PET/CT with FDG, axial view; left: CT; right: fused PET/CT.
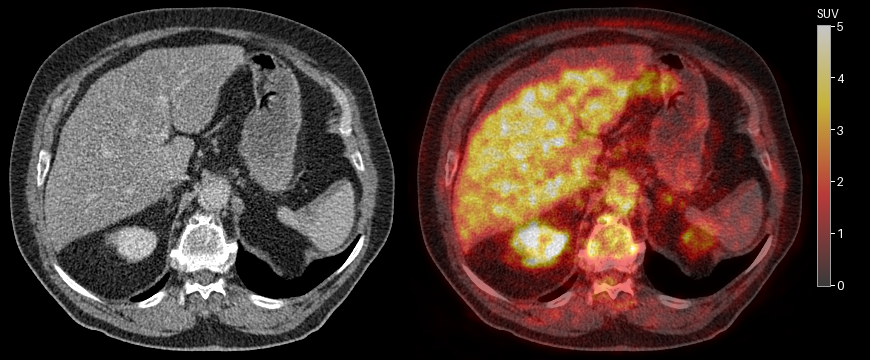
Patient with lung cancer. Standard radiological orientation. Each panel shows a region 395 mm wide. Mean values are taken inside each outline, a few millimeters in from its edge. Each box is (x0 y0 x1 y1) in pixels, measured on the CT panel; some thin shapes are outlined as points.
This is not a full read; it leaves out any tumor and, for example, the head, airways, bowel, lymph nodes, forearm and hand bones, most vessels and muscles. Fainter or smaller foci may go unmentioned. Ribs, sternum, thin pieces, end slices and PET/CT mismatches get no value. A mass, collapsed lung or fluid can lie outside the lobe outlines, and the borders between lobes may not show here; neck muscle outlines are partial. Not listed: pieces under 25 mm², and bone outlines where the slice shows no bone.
Lower chest and upper abdomen.
[{"structure": "right adrenal", "location": "(159 182 178 210)"}, {"structure": "right kidney", "location": "(111 227 155 258)", "uptake": "mean SUV 4.6"}, {"structure": "liver", "location": "(45 45 244 250)", "uptake": "mean SUV 3.0"}, {"structure": "lower lobe of the left lung", "location": "outline 356,239 346,260 303,294 276,298 262,295 250,289 237,272 240,247 264,262 280,278 295,279 307,271 311,262 340,255", "uptake": "mean SUV 0.1"}, {"structure": "lower lobe of the right lung", "location": "(134 275 167 300)"}, {"structure": "spleen", "location": "(277 182 353 252)"}, {"structure": "stomach with its contents", "location": "(237 53 301 192)", "uptake": "mean SUV 1.2"}, {"structure": "aorta", "location": "(197 181 229 210)", "uptake": "mean SUV 3.1"}, {"structure": "IVC", "location": "(164 168 187 181)"}, {"structure": "portal or splenic vein", "location": "(156 96 170 141)"}, {"structure": "left paraspinal muscles", "location": "(211 295 279 327)", "uptake": "mean SUV 0.9"}, {"structure": "right paraspinal muscles", "location": "(131 296 199 331)", "uptake": "mean SUV 1.1"}, {"structure": "vertebrae (parts of two levels)", "location": "(171 216 236 264) and (187 267 198 271) and (210 267 221 272) and outline 216,282 221,284 226,294 210,291 205,298 198,291 193,291 184,295 184,303 179,303 179,293 185,291 187,284 206,287", "uptake": "mean SUV 3.1"}, {"structure": "right ribs", "location": "(37 151 47 186) and (56 267 99 301) and (140 292 164 306)"}, {"structure": "left ribs", "location": "(341 128 350 134) and (353 153 363 170) and (336 238 363 274) and (250 295 281 307)"}]
Increased uptake in or close to the right kidney lies at (110 221 138 251), (118 258 133 265) and (136 233 158 260); highest among them: peak above the display maximum of SUV 5.